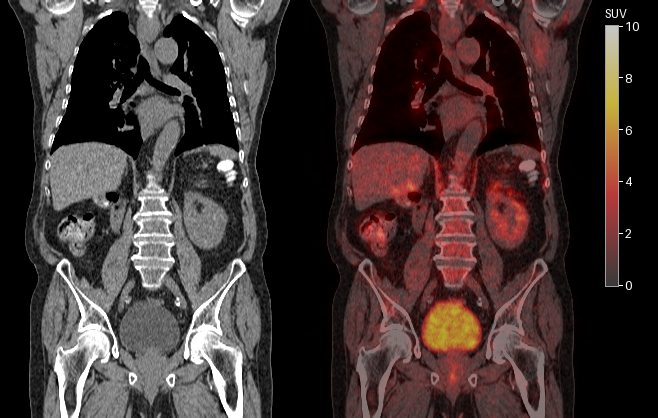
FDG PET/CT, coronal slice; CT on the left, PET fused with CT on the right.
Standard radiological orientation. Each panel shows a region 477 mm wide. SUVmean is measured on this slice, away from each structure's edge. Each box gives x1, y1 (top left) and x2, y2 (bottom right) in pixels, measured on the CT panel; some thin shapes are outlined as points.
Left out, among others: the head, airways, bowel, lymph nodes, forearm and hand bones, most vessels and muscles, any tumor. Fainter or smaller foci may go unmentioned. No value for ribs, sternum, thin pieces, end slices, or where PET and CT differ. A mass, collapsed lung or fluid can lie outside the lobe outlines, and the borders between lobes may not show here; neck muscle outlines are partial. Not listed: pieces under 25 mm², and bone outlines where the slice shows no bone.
The plane lies in the middle of the trunk.
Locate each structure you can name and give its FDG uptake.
Right adrenal gland: x1=123 y1=163 x2=127 y2=175. Urinary bladder, x1=120 y1=304 x2=179 y2=351, peak SUV 7.3 in this picture. The left kidney is at x1=183 y1=191 x2=226 y2=248. Liver, x1=49 y1=142 x2=125 y2=209, SUVmean about 1.9 outside the foci. The left lower lobe is at x1=175 y1=96 x2=237 y2=155, SUVmean about 0.4, well below the liver. Right lower lobe, x1=51 y1=101 x2=141 y2=156, SUVmean about 0.4, well below the liver. Right middle lobe at x1=84 y1=99 x2=114 y2=113. Left upper lobe x1=164 y1=15 x2=226 y2=96 and x1=184 y1=97 x2=191 y2=100: SUVmean about 0.5, well below the liver. The right upper lobe is at x1=68 y1=11 x2=138 y2=102, SUVmean about 0.5, well below the liver. Spleen, x1=203 y1=144 x2=235 y2=158 and x1=184 y1=152 x2=188 y2=155, SUVmean about 1.3, below the liver. Left atrium x1=137 y1=99 x2=166 y2=125: SUVmean about 1.4, below the liver. Aorta, x1=151 y1=122 x2=179 y2=175 and x1=154 y1=37 x2=177 y2=63, SUVmean about 1.4, below the liver. Left iliac vein outline 164,274 168,274 174,279 185,298 186,308 181,308 177,296 163,284 161,279: SUVmean about 1.3, below the liver. Right iliac vein outline 131,277 134,277 132,288 127,292 121,310 118,310 121,292 126,281: SUVmean about 1.3, below the liver. Portal and splenic vein at x1=202 y1=163 x2=205 y2=168. Pulmonary artery x1=164 y1=75 x2=190 y2=91: SUVmean about 2.1, similar to the liver. Left gluteus medius, x1=234 y1=274 x2=257 y2=338, SUVmean about 0.8. Right gluteus medius, x1=41 y1=274 x2=64 y2=351, SUVmean about 0.8. Left gluteus minimus, x1=220 y1=289 x2=235 y2=340, SUVmean about 0.8. Right gluteus minimus x1=60 y1=287 x2=78 y2=344: SUVmean about 0.9. Left iliopsoas outline 173,206 177,208 185,239 193,249 198,262 199,278 197,288 201,289 206,284 206,281 224,266 230,266 230,273 225,282 203,303 197,306 192,305 191,298 185,290 177,271 175,231 173,230 173,221 176,214: SUVmean about 1.0. Right iliopsoas outline 126,216 129,217 132,223 127,271 111,303 107,308 101,308 83,291 79,290 74,276 78,279 83,279 92,287 99,289 103,286 102,270 104,262 121,231: SUVmean about 1.4. Left ilium and acetabulum outline 234,259 240,259 244,266 244,271 233,281 219,304 217,318 221,335 205,333 198,336 193,343 193,351 199,356 200,361 192,361 188,357 186,359 184,357 185,343 187,332 191,327 192,317 196,309 226,282 231,273: SUVmean about 0.9. The left inferior pubic (ischiopubic) ramus is at x1=165 y1=373 x2=174 y2=387, SUVmean about 1.2. The right ilium and acetabulum are at outline 62,259 66,259 68,262 70,276 78,290 83,292 105,313 115,339 116,357 112,355 112,347 108,346 101,336 81,335 79,331 79,321 81,320 79,304 67,281 56,269 58,262, SUVmean about 1.1. Right inferior pubic (ischiopubic) ramus at x1=128 y1=371 x2=136 y2=383. Left clavicle at x1=191 y1=0 x2=201 y2=5. The right clavicle is at x1=103 y1=0 x2=109 y2=1. The left femur is at x1=191 y1=330 x2=242 y2=417, SUVmean about 0.6. The right femur is at x1=54 y1=330 x2=108 y2=417, SUVmean about 0.6. The left humerus is at x1=230 y1=0 x2=262 y2=18, SUVmean about 0.3. Right humerus, x1=46 y1=0 x2=74 y2=14, SUVmean about 0.2. Left scapula: x1=231 y1=11 x2=248 y2=27 and x1=211 y1=0 x2=218 y2=5 and x1=244 y1=82 x2=246 y2=89. The right scapula is at x1=85 y1=0 x2=89 y2=3. Vertebrae (parts of 7 levels), x1=139 y1=0 x2=157 y2=3 and x1=142 y1=6 x2=153 y2=14 and x1=148 y1=176 x2=151 y2=179 and x1=144 y1=182 x2=162 y2=192 and x1=134 y1=197 x2=170 y2=218 and x1=134 y1=217 x2=171 y2=237 and x1=131 y1=242 x2=172 y2=260 and x1=135 y1=266 x2=168 y2=286, SUVmean about 2.6. The right ribs are at x1=98 y1=11 x2=111 y2=18 and x1=82 y1=26 x2=92 y2=33 and x1=74 y1=47 x2=78 y2=55 and x1=68 y1=66 x2=72 y2=76 and x1=65 y1=84 x2=69 y2=93 and x1=62 y1=99 x2=66 y2=108 and x1=55 y1=116 x2=61 y2=126 and x1=49 y1=135 x2=53 y2=145 and x1=46 y1=159 x2=48 y2=168 and x1=45 y1=187 x2=48 y2=194. Left ribs at x1=183 y1=11 x2=197 y2=23 and x1=205 y1=32 x2=216 y2=40 and x1=219 y1=52 x2=223 y2=61 and x1=224 y1=67 x2=228 y2=76 and x1=227 y1=82 x2=231 y2=91 and x1=229 y1=97 x2=235 y2=106 and x1=233 y1=112 x2=237 y2=121 and x1=236 y1=129 x2=240 y2=140 and x1=239 y1=150 x2=242 y2=162 and x1=243 y1=178 x2=246 y2=186.
Increased uptake in or close to the left kidney lies at x1=191 y1=184 x2=194 y2=188, x1=211 y1=202 x2=218 y2=209 and x1=215 y1=216 x2=221 y2=220; highest among them: peak SUV 4.9 in this picture.
There is a focus of increased uptake in the liver (peak SUV 5.3 in this picture), at x1=105 y1=182 x2=111 y2=190. Focal uptake in the liver, at x1=91 y1=189 x2=95 y2=192: peak SUV 4.6 in this picture. There is a focus of increased uptake in the lower neck, right of the midline (peak SUV 4.2 in this picture), at x1=114 y1=0 x2=122 y2=6.
There is increased uptake outside the named organs at x1=75 y1=231 x2=79 y2=237 (peak SUV 4.7 in this picture).